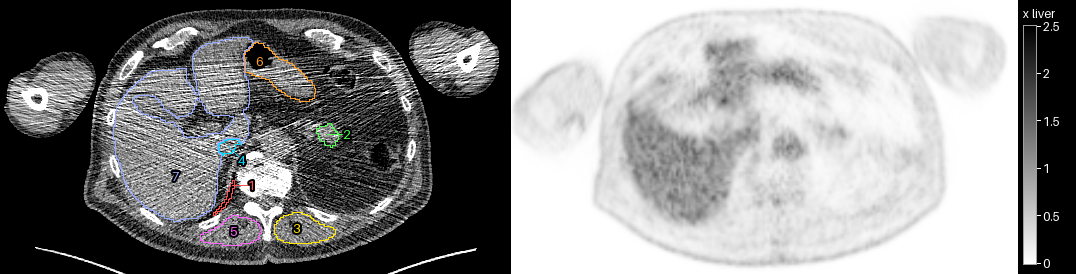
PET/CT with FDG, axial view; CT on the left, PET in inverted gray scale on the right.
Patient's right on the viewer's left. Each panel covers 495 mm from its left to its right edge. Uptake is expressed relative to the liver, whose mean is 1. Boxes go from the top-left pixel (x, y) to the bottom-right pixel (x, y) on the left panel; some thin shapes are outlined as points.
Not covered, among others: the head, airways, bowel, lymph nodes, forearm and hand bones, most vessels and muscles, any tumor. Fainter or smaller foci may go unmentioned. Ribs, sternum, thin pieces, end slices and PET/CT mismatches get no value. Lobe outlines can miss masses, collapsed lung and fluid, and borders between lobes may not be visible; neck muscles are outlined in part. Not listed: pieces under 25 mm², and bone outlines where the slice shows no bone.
The slice passes through the abdomen.
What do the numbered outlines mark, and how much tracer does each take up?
1: right lower lobe
2: pancreas, mean uptake 0.7 times the liver's
3: left deep back muscles, mean uptake 0.3 times the liver's
4: inferior vena cava
5: right deep back muscles, mean uptake 0.2 times the liver's
6: stomach, mean uptake 0.7 times the liver's
7: liver, mean uptake on this slice 0.9 times the whole liver's mean
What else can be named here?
Gallbladder: (133, 96) to (177, 121); mean uptake 0.5 times the liver's
Spleen: (361, 202) to (369, 207)
Aorta: (259, 131) to (291, 159); mean uptake 0.9 times the liver's
Portal and splenic vein: (199, 123) to (217, 135) and (307, 134) to (314, 139)
Left humerus: (456, 44) to (479, 72); mean uptake 0.2 times the liver's
Right humerus: (21, 88) to (48, 110); mean uptake 0.3 times the liver's
Vertebrae (parts of two levels): (242, 167) to (287, 196) and (245, 203) to (255, 207) and outline (252, 207) (262, 210) (273, 207) (281, 209) (271, 219) (270, 235) (267, 239) (263, 236) (265, 228) (261, 219) (249, 214) (246, 210); mean uptake 0.4 times the liver's
Right ribs: (120, 63) to (135, 78) and (108, 109) to (115, 124) and (110, 155) to (118, 176) and (140, 208) to (162, 224) and (198, 216) to (219, 227)
Left ribs: (376, 55) to (390, 69) and (401, 97) to (410, 109) and (408, 141) to (415, 159) and (372, 198) to (390, 213) and (310, 209) to (336, 220)